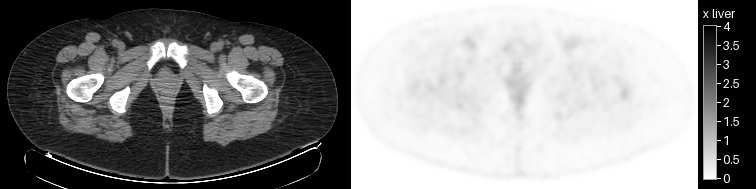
PET/CT with FDG, axial slice; CT on the left, PET in inverted gray scale on the right.
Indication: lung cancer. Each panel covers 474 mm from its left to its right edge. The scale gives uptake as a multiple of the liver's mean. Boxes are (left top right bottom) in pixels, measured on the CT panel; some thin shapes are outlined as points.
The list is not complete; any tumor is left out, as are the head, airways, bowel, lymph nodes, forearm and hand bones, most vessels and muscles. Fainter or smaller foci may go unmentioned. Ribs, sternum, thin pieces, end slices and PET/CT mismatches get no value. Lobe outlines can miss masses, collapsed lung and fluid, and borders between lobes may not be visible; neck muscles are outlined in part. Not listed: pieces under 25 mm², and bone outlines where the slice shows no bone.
Pelvic level.
Outlined structures:
- Left femoral artery: (218 41 223 47)
- Right femoral artery: (112 40 118 46)
- Left femoral vein: (210 43 217 50)
- Right femoral vein: (117 42 124 49)
- Left gluteus maximus: (204 102 274 142); mean uptake 0.2 times the liver's
- Right gluteus maximus: (61 103 130 140); mean uptake 0.3 times the liver's
- Left iliopsoas: (228 47 248 71); mean uptake 0.2 times the liver's
- Right iliopsoas: (89 47 108 69); mean uptake 0.3 times the liver's
- Left ischium: (203 85 222 113); mean uptake 0.4 times the liver's
- Left pubic bone: (167 43 187 67); mean uptake 0.5 times the liver's
- Right ischium: (110 87 129 112); mean uptake 0.5 times the liver's
- Right hip bone: (147 42 164 68)
- Left femur: (227 70 267 102); mean uptake 0.3 times the liver's
- Right femur: (67 73 103 101); mean uptake 0.5 times the liver's